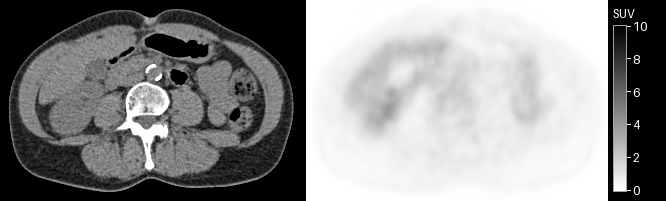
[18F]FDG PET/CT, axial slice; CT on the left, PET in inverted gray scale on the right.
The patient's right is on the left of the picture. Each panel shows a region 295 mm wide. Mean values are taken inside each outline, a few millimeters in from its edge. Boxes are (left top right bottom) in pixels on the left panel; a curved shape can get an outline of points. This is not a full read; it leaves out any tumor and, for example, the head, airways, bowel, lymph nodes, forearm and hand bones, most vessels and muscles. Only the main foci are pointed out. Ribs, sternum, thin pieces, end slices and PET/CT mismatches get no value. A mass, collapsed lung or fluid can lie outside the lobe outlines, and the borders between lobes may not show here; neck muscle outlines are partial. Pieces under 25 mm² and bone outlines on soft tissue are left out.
Abdomen.
Gallbladder (88 59 107 78): SUVmean 0.8. Right kidney, (51 83 102 133), SUVmean 2.8. The liver is at outline 111,34 133,35 133,44 108,58 92,59 79,87 62,98 40,102 41,85 60,57 84,40 102,39, SUVmean 2.3. Stomach (147 36 213 62): SUVmean 0.6. Aorta at (146 65 160 79). Inferior vena cava at (121 72 142 85). Left deep back muscles (155 134 214 175): SUVmean 0.7. The right deep back muscles are at (84 137 143 176), SUVmean 0.7. Left psoas, (172 91 202 124), SUVmean 0.7. The right psoas is at (95 92 120 127), SUVmean 0.7. Vertebra, (120 83 168 169), SUVmean 1.8.